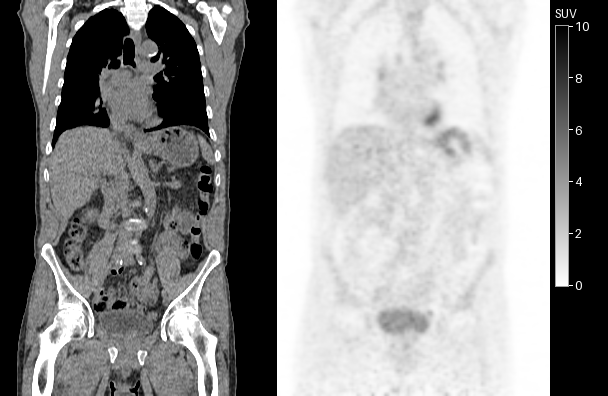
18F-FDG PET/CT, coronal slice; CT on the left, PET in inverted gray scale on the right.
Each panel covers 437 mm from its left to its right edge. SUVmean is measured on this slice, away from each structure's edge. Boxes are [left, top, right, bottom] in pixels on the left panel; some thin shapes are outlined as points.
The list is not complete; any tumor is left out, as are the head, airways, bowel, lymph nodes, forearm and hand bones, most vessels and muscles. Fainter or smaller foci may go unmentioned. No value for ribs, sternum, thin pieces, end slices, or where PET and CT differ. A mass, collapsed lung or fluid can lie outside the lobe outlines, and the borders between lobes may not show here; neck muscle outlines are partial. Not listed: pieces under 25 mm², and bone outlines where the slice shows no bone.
The plane lies in the middle of the trunk.
[{"structure": "left adrenal gland", "location": "[149, 160, 160, 172]"}, {"structure": "urinary bladder", "location": "[99, 312, 152, 335]", "uptake": "peak SUV 4.8 in this picture"}, {"structure": "right kidney", "location": "[84, 208, 97, 220]"}, {"structure": "liver", "location": "[49, 128, 122, 220]", "uptake": "SUVmean about 1.9"}, {"structure": "left lower lobe", "location": "[145, 81, 208, 134]", "uptake": "SUVmean about 0.5, well below the liver"}, {"structure": "right lower lobe", "location": "[82, 116, 109, 127] and [62, 81, 74, 89]"}, {"structure": "right middle lobe", "location": "[53, 83, 106, 144]", "uptake": "SUVmean about 0.5, well below the liver"}, {"structure": "left upper lobe", "location": "[145, 6, 201, 106]", "uptake": "SUVmean about 0.5, well below the liver"}, {"structure": "right upper lobe", "location": "[64, 9, 128, 83]", "uptake": "SUVmean about 0.6, well below the liver"}, {"structure": "spleen", "location": "[197, 133, 212, 162]", "uptake": "SUVmean about 1.6, below the liver"}, {"structure": "stomach", "location": "[141, 128, 197, 166]", "uptake": "SUVmean about 2.5, above the liver"}, {"structure": "myocardium", "location": "[147, 116, 158, 125]", "uptake": "peak SUV 5.8 in this picture"}, {"structure": "left atrium", "location": "[111, 81, 146, 117]", "uptake": "SUVmean about 1.6, below the liver"}, {"structure": "right atrium", "location": "[112, 116, 118, 121]"}, {"structure": "aorta", "location": "[129, 154, 155, 215] and [141, 41, 157, 55]", "uptake": "SUVmean about 1.6, below the liver"}, {"structure": "left iliac artery", "location": "[161, 289, 165, 296] and [136, 257, 144, 264]"}, {"structure": "right iliac artery", "location": "[100, 265, 120, 282]"}, {"structure": "left iliac vein", "location": "[162, 297, 168, 305] and [126, 259, 134, 266]"}, {"structure": "right iliac vein", "location": "[94, 282, 100, 294] and [112, 251, 114, 254]"}, {"structure": "inferior vena cava", "location": "[112, 161, 127, 207] and [112, 122, 122, 145] and [119, 233, 128, 239]", "uptake": "SUVmean about 1.5, below the liver"}, {"structure": "pulmonary artery", "location": "[107, 71, 128, 85] and [140, 62, 160, 72]", "uptake": "SUVmean about 1.5, below the liver"}, {"structure": "left gluteus medius", "location": "[210, 265, 226, 326]", "uptake": "SUVmean about 0.7"}, {"structure": "right gluteus medius", "location": "[27, 267, 45, 326]", "uptake": "SUVmean about 0.8"}, {"structure": "left gluteus minimus", "location": "[200, 276, 213, 327]", "uptake": "SUVmean about 0.8"}, {"structure": "right gluteus minimus", "location": "[44, 265, 55, 314]", "uptake": "SUVmean about 0.8"}, {"structure": "left iliopsoas", "location": "[155, 244, 205, 297]", "uptake": "SUVmean about 0.9"}, {"structure": "right iliopsoas", "location": "outline 105,231 113,231 113,245 111,246 104,273 88,294 82,296 65,277 59,266 59,261 72,274 83,274 89,251", "uptake": "SUVmean about 0.8"}, {"structure": "left ilium and acetabulum", "location": "outline 211,250 218,251 219,262 210,268 201,283 196,300 197,312 195,316 182,314 169,326 166,326 165,341 163,341 161,339 161,321 164,313 169,304 200,273", "uptake": "SUVmean about 1.5"}, {"structure": "left inferior pubic (ischiopubic) ramus", "location": "[137, 349, 146, 365]"}, {"structure": "right ilium and acetabulum", "location": "outline 46,242 52,246 55,260 66,281 79,295 85,298 89,306 93,317 93,335 91,337 87,335 89,327 85,320 82,320 74,312 64,312 58,307 59,295 53,268 49,266 49,263 41,254", "uptake": "SUVmean about 1.4"}, {"structure": "right inferior pubic (ischiopubic) ramus", "location": "[108, 347, 116, 361]"}, {"structure": "left clavicle", "location": "[189, 0, 197, 1]"}, {"structure": "left femur", "location": "[168, 312, 216, 395]", "uptake": "SUVmean about 0.9"}, {"structure": "right femur", "location": "[32, 308, 85, 395]", "uptake": "SUVmean about 0.8"}, {"structure": "left humerus", "location": "[221, 4, 230, 18]"}, {"structure": "left scapula", "location": "[197, 0, 225, 42]", "uptake": "SUVmean about 1.2"}, {"structure": "right scapula", "location": "outline 52,0 72,0 72,3 56,24 55,42 43,89 48,46 48,17 45,14 45,9", "uptake": "SUVmean about 1.2"}, {"structure": "vertebrae (parts of five levels)", "location": "[124, 0, 144, 10] and [126, 9, 146, 23] and [131, 24, 140, 29] and [129, 218, 140, 220] and [131, 240, 136, 243]", "uptake": "SUVmean about 2.0"}, {"structure": "right ribs", "location": "[94, 0, 121, 10] and [121, 8, 123, 14] and [75, 21, 83, 29] and [67, 39, 71, 46] and [61, 58, 66, 68] and [58, 79, 63, 87] and [55, 96, 60, 104] and [49, 118, 55, 128] and [46, 141, 50, 153] and [44, 169, 47, 179]"}, {"structure": "left ribs", "location": "[148, 0, 177, 14] and [147, 4, 150, 10] and [186, 24, 193, 35] and [197, 45, 201, 53] and [201, 66, 205, 76] and [204, 86, 207, 95] and [206, 107, 210, 117] and [209, 128, 215, 138] and [215, 150, 219, 159] and [216, 173, 219, 185]"}]
On PET there is increased uptake at [106, 313, 121, 329], [119, 312, 140, 329] and [142, 319, 148, 329], in or next to the urinary bladder (brightest of these: peak SUV 4.8 in this picture).
A focus of increased uptake lies in the chest, right of the midline, next to the pulmonary artery and the right upper lobe, at [102, 73, 106, 80]; peak SUV 3.1 in this picture.